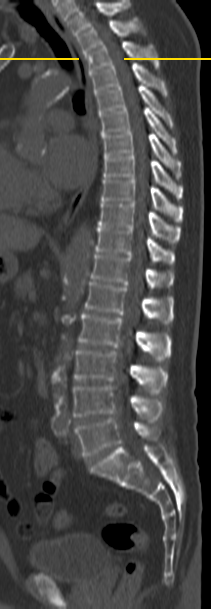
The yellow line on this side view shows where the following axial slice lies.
The line crosses the T3 vertebral body.
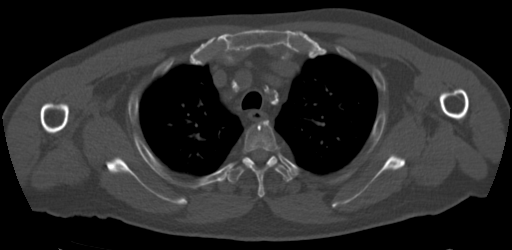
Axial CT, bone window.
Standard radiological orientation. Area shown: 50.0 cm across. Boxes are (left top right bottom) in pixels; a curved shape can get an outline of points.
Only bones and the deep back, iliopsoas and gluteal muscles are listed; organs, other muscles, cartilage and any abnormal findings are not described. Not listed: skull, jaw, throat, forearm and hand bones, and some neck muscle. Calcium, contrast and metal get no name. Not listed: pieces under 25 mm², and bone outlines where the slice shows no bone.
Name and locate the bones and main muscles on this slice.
Labeled structures:
T3 vertebra: (244 122 276 151) and (245 163 268 196)
Part of T4: (228 166 242 181) and (275 165 291 181) and (268 156 276 165) and (243 157 253 164)
Left 2nd rib: (337 46 356 61)
Left 3rd rib: (374 71 385 91)
Left 4th rib: (369 112 384 151) and (278 153 299 175)
Right 2nd rib: (152 62 171 76)
Right 3rd rib: (129 95 137 122)
Right 4th rib: outline 135,137 137,137 140,140 140,142 145,146 146,150 150,152 153,155 153,158 162,166 162,170 165,172 166,175 170,176 172,179 176,180 178,183 180,182 182,183 183,185 188,185 189,183 191,185 193,185 194,183 196,183 198,181 198,179 202,179 203,177 208,176 214,172 216,172 227,166 229,164 233,165 227,172 226,176 220,181 212,181 207,184 198,185 197,187 189,187 188,185 177,184 176,182 171,182 168,179 163,178 162,176 158,175 157,172 149,165 149,163 143,158 143,155 138,150 137,143 135,142
Sternum: (222 30 289 51)
Left clavicle: (282 52 288 58)
Right clavicle: (223 53 233 61)
Left humerus: (439 88 468 118)
Right humerus: (40 102 69 132)
Left scapula: outline 393,153 404,158 401,167 384,170 355,197 347,202 333,205 335,201 349,198 362,189
Right scapula: outline 115,156 120,157 137,177 155,192 168,198 183,197 185,202 180,204 163,199 148,190 131,174 110,171 106,161
Left deep back muscles: (266 172 297 198)
Right deep back muscles: (223 171 256 199)